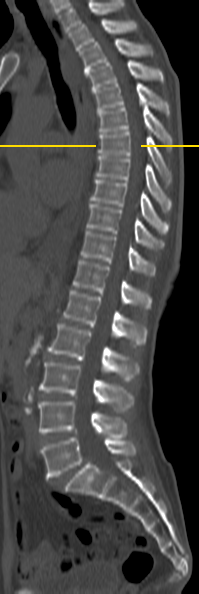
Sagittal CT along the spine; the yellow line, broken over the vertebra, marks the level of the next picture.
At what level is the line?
The slice is at T7.
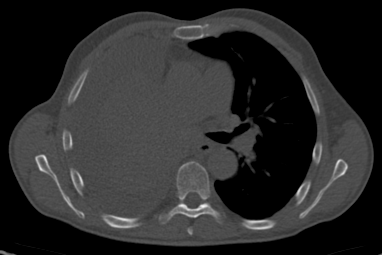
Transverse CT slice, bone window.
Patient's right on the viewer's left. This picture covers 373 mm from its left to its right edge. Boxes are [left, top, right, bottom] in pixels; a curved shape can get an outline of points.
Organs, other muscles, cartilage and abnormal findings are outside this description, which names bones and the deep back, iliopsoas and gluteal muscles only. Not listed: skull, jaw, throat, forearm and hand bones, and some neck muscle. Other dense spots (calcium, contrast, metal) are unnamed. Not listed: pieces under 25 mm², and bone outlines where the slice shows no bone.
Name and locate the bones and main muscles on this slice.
Part of T6: [188, 227, 192, 234]. The T7 vertebra is at outline 191,161 201,165 207,173 209,197 203,200 198,192 190,191 182,203 188,208 196,208 205,202 222,213 224,220 219,223 210,214 190,217 177,212 165,223 160,223 159,216 180,203 177,171. Left 4th rib: [303, 78, 319, 114]. Left 5th rib: [313, 144, 321, 164]. Left 6th rib at [296, 182, 309, 206]. Left 7th rib at [241, 219, 275, 229]. The right 4th rib is at [68, 70, 87, 104]. Right 5th rib at [63, 131, 72, 150]. Right 6th rib: [71, 168, 84, 195]. Right 7th rib: [100, 213, 146, 228]. The sternum is at [173, 25, 207, 39]. The left scapula is at outline 338,159 342,159 347,164 345,172 328,186 317,203 301,217 300,214 329,181. The right scapula is at outline 39,154 46,157 61,188 71,203 83,213 83,217 68,205 55,181 38,168 35,157. The left deep back muscles are at [196, 218, 232, 237]. The right deep back muscles are at [153, 216, 187, 235].